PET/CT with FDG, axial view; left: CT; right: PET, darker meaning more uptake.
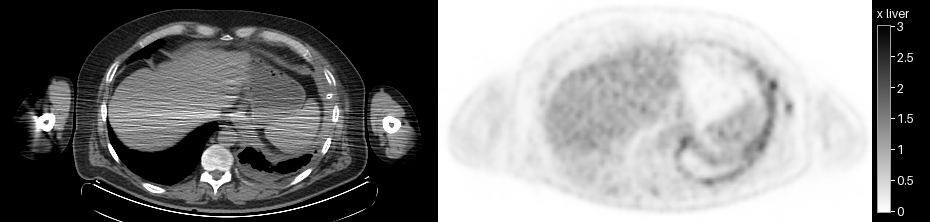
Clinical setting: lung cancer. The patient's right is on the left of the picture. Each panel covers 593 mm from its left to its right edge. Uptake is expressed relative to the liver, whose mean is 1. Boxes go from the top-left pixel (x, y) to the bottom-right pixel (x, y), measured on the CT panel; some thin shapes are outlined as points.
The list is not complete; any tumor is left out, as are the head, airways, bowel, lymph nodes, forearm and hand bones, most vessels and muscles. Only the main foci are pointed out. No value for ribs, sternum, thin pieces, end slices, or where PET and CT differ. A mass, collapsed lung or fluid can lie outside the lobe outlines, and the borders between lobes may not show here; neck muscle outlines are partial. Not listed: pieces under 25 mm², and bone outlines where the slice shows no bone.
Lower chest and upper abdomen.
Liver (109, 50) to (249, 149): mean uptake on this slice 0.9 times the whole liver's mean. The left lower lobe is at (249, 152) to (311, 174) and (238, 153) to (245, 163). The right lower lobe is at (108, 122) to (217, 185), mean uptake 0.5 times the liver's. Right middle lobe at outline (158, 40) (160, 40) (161, 43) (155, 47) (147, 57) (137, 57) (128, 62) (129, 58) (134, 54). Spleen (264, 99) to (319, 152): mean uptake 0.8 times the liver's. Stomach (242, 55) to (305, 126): mean uptake 0.1 times the liver's. Aorta (217, 129) to (236, 146): mean uptake 0.8 times the liver's. Inferior vena cava: (200, 110) to (218, 119). Left deep back muscles (219, 185) to (257, 201): mean uptake 0.4 times the liver's. The right deep back muscles are at (177, 184) to (211, 200), mean uptake 0.4 times the liver's. The left humerus is at (383, 116) to (399, 133), mean uptake 0.3 times the liver's. Right humerus (36, 114) to (54, 130): mean uptake 0.3 times the liver's. Vertebrae (parts of two levels) at (202, 147) to (222, 169) and (223, 172) to (230, 177) and (203, 173) to (210, 177) and outline (201, 177) (210, 178) (214, 181) (229, 177) (229, 180) (219, 185) (214, 192) (212, 185) (207, 181) (201, 180). Right ribs: (107, 63) to (117, 82) and (101, 103) to (105, 120) and (108, 144) to (118, 161) and (143, 183) to (164, 192). The left ribs are at (325, 70) to (334, 84) and (333, 106) to (338, 121) and (322, 138) to (330, 153) and (292, 169) to (310, 184).
There is a focus of increased uptake in the lower chest or upper abdomen, left of the midline (peak uptake 1.8 times the liver's mean), at (243, 144) to (249, 149).